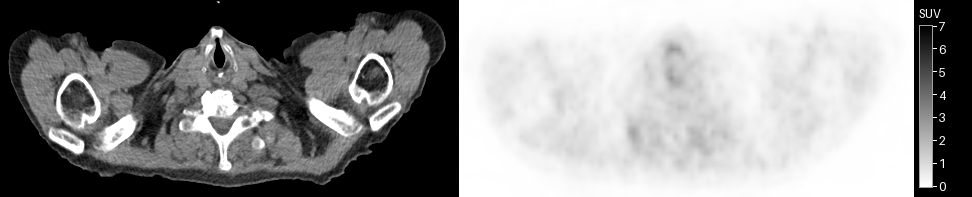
[18F]FDG PET/CT, axial slice; CT on the left, PET in inverted gray scale on the right.
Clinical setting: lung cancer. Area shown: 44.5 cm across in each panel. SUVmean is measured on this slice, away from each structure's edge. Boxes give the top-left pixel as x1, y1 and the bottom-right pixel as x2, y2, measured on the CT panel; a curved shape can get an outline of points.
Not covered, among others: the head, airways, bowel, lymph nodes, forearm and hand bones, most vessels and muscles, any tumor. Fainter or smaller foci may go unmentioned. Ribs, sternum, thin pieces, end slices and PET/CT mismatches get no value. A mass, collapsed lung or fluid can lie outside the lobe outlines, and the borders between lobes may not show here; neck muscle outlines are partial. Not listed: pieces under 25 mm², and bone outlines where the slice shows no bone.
The slice passes through the thoracic inlet.
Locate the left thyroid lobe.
At x1=232 y1=60 x2=246 y2=83.
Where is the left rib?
At x1=251 y1=111 x2=272 y2=120.
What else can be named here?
Left scapula: x1=370 y1=102 x2=400 y2=130; SUVmean 0.4
Left clavicle: x1=308 y1=98 x2=360 y2=134; SUVmean 0.8
Right clavicle: x1=99 y1=114 x2=136 y2=148; SUVmean 0.9
Right deep back muscles: x1=184 y1=133 x2=216 y2=163; SUVmean 1.2
Right thyroid lobe: x1=193 y1=57 x2=206 y2=83
Left deep back muscles: x1=230 y1=136 x2=256 y2=166; SUVmean 1.4
Left humerus: x1=349 y1=53 x2=392 y2=107; SUVmean 0.4
Right humerus: x1=56 y1=73 x2=100 y2=130; SUVmean 0.4
Right scapula: x1=50 y1=129 x2=83 y2=154; SUVmean 0.8
Vertebrae (parts of four levels): x1=201 y1=90 x2=227 y2=99 and x1=183 y1=92 x2=237 y2=120 and outline 254,115 259,118 257,126 238,132 225,150 230,162 228,169 220,168 220,146 210,131 180,129 180,123 185,119 191,123 205,119 217,135 224,136 238,118 and x1=254 y1=138 x2=262 y2=148; SUVmean 1.4